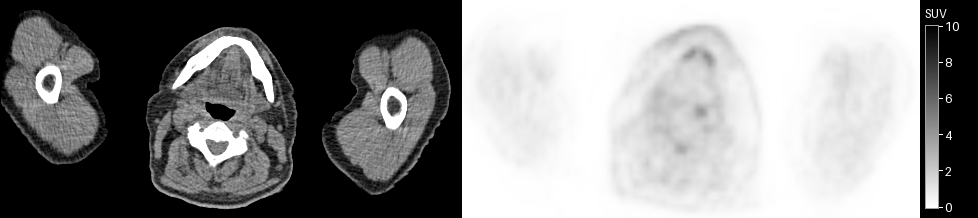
PET/CT with FDG, axial slice; CT on the left, PET in inverted gray scale on the right.
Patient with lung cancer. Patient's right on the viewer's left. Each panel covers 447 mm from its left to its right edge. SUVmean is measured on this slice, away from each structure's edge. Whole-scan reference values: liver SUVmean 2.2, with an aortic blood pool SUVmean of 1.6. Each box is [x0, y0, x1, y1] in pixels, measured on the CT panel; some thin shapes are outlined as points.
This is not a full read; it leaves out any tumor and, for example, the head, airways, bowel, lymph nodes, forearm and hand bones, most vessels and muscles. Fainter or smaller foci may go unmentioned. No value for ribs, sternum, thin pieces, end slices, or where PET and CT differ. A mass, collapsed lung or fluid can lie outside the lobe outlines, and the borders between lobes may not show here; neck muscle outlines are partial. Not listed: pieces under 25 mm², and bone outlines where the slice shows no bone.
Level of the middle cervical spine.
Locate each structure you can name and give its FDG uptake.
| Structure | Location | Uptake |
|---|---|---|
| left humerus | [380, 88, 406, 130] | SUVmean about 0.9 |
| right humerus | [36, 66, 61, 104] | SUVmean about 1.0 |
| cervical vertebra | [188, 123, 247, 166] | SUVmean about 1.7 |
There is a focus of increased uptake at the level of the middle of the neck, over 4 cm in front of the spine (peak SUV 4.4 in this picture), at [221, 48, 251, 66]. A focus of increased uptake lies at the level of the middle of the neck, left of the midline, in front of the spine, at [233, 106, 244, 116]; peak SUV 4.1 in this picture.